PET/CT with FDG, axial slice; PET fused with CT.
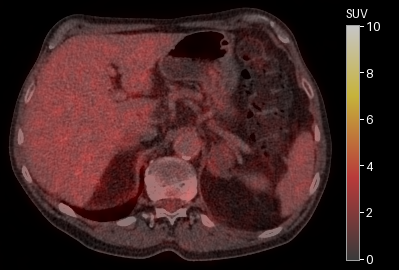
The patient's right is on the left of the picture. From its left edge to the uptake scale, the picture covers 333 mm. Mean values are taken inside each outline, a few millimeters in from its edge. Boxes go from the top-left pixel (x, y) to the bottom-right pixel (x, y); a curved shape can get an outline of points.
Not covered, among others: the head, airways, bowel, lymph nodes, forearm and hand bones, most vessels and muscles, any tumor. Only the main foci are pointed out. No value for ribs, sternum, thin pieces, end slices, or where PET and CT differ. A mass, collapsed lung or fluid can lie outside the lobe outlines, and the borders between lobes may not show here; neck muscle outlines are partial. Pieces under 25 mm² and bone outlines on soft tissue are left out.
Lower chest and upper abdomen.
| Structure | Location | Uptake |
|---|---|---|
| right adrenal gland | (115, 140) to (138, 153) | - |
| liver | (24, 33) to (184, 206) | SUVmean 2.1 |
| right lower lobe | (79, 202) to (134, 219) | - |
| pancreas | (165, 88) to (201, 99) | - |
| spleen | (276, 131) to (314, 215) and (245, 176) to (266, 189) | SUVmean 1.8 |
| stomach | (158, 30) to (237, 116) | SUVmean 0.8 |
| aorta | (173, 131) to (200, 158) | SUVmean 1.4 |
| inferior vena cava | (125, 122) to (157, 139) | SUVmean 1.6 |
| portal and splenic vein | (210, 124) to (249, 152) and (115, 91) to (126, 99) and (108, 68) to (114, 75) | - |
| left deep back muscles | (176, 220) to (240, 249) | SUVmean 0.7 |
| right deep back muscles | (102, 222) to (166, 244) | SUVmean 0.7 |
| vertebrae (parts of two levels) | (159, 157) to (180, 161) and (145, 177) to (197, 199) and (156, 210) to (184, 224) | SUVmean 1.8 |
| right ribs | (25, 84) to (34, 101) and (18, 128) to (23, 143) and (22, 167) to (30, 181) and (59, 204) to (74, 215) and (116, 217) to (136, 225) | - |
| left ribs | (302, 77) to (312, 96) and (315, 125) to (318, 139) and (310, 173) to (318, 192) and (198, 214) to (214, 226) and (259, 227) to (281, 236) | - |